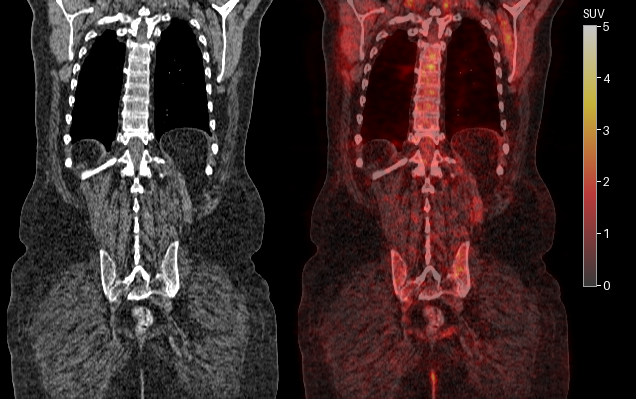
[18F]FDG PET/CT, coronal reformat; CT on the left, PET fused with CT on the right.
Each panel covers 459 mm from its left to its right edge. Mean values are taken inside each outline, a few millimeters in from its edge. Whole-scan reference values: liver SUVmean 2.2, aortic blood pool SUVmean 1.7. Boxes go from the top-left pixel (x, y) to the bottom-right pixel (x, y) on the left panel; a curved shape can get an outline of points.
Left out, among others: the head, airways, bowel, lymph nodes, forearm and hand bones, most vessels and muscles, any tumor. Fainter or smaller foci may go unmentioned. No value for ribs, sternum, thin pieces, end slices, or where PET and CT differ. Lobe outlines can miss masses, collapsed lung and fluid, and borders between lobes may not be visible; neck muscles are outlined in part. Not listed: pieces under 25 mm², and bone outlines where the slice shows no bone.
The plane lies in the back part of the trunk.
The left lower lobe is at (155, 32) to (209, 139), SUVmean 0.4, well below the liver. Right lower lobe (70, 51) to (123, 147): SUVmean 0.4, well below the liver. Left upper lobe: (166, 19) to (196, 48). Right upper lobe, (89, 32) to (123, 57), SUVmean 0.5, well below the liver. Left deep back muscles (140, 176) to (179, 269) and (147, 0) to (164, 12): SUVmean 0.8. The right deep back muscles are at (85, 176) to (133, 274) and (116, 0) to (139, 16), SUVmean 0.8. Left gluteus maximus, (175, 262) to (245, 398) and (157, 348) to (161, 355), SUVmean 0.5. Right gluteus maximus (37, 262) to (125, 398): SUVmean 0.5. Left gluteus medius (178, 247) to (195, 276): SUVmean 0.6. The left ilium is at (161, 242) to (178, 295), SUVmean 1.7. Right ilium, (100, 249) to (114, 293), SUVmean 1.6. The sacrum is at (108, 264) to (170, 301), SUVmean 1.1. Left scapula outline (228, 0) (237, 0) (237, 1) (236, 3) (235, 3) (232, 7) (231, 10) (229, 11) (228, 14) (227, 14) (226, 16) (224, 17) (224, 57) (223, 58) (223, 72) (221, 75) (221, 78) (220, 80) (218, 80) (218, 75) (219, 75) (221, 72) (221, 67) (222, 66) (222, 52) (223, 51) (223, 47) (224, 46) (224, 39) (223, 38) (223, 34) (222, 33) (222, 17) (220, 13) (218, 12) (218, 11) (216, 10) (215, 8) (214, 8) (213, 6) (213, 4) (215, 4) (216, 6) (221, 6) (222, 4) (225, 4) (226, 2) (228, 1): SUVmean 1.0. The right scapula is at outline (56, 0) (61, 0) (64, 10) (71, 15) (82, 9) (92, 7) (91, 12) (79, 12) (72, 19) (72, 44) (70, 47) (72, 57) (70, 59) (68, 51) (70, 26). The vertebrae (parts of 16 levels) are at (138, 7) to (148, 16) and (119, 13) to (129, 23) and (145, 15) to (160, 27) and (131, 19) to (139, 27) and (128, 26) to (136, 35) and (147, 26) to (152, 38) and (130, 43) to (149, 61) and (126, 60) to (148, 72) and (126, 73) to (148, 85) and (124, 86) to (148, 98) and (122, 99) to (148, 115) and (122, 114) to (147, 130) and (122, 133) to (147, 143) and (119, 150) to (133, 175) and (140, 150) to (151, 175) and (147, 167) to (150, 177) and (121, 169) to (125, 175) and (130, 178) to (142, 192) and (133, 199) to (137, 211) and (134, 217) to (137, 231) and (134, 236) to (137, 246) and (134, 249) to (139, 263), SUVmean 1.8. Right ribs: (98, 13) to (120, 23) and (116, 28) to (126, 35) and (85, 32) to (95, 40) and (126, 39) to (131, 48) and (79, 47) to (85, 57) and (73, 64) to (78, 74) and (71, 79) to (76, 89) and (69, 96) to (73, 106) and (65, 114) to (70, 123) and (117, 133) to (120, 139) and (63, 135) to (69, 143) and (65, 157) to (70, 166) and outline (113, 157) (115, 159) (113, 164) (108, 164) (104, 168) (98, 169) (95, 173) (91, 173) (86, 177) (82, 177) (82, 172) (84, 170) (96, 169) (97, 167) (100, 167) (106, 163) (108, 159) (112, 159). Left ribs: (161, 13) to (170, 20) and (190, 19) to (198, 29) and (154, 26) to (159, 35) and (199, 36) to (205, 46) and (151, 41) to (153, 50) and (204, 52) to (208, 63) and (205, 67) to (209, 78) and (206, 84) to (210, 95) and (207, 101) to (210, 111) and (210, 120) to (213, 128) and (149, 133) to (153, 139) and (211, 144) to (217, 153) and (154, 157) to (163, 162) and (205, 165) to (210, 173).